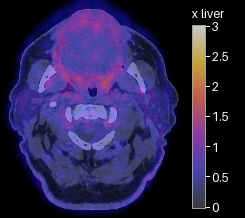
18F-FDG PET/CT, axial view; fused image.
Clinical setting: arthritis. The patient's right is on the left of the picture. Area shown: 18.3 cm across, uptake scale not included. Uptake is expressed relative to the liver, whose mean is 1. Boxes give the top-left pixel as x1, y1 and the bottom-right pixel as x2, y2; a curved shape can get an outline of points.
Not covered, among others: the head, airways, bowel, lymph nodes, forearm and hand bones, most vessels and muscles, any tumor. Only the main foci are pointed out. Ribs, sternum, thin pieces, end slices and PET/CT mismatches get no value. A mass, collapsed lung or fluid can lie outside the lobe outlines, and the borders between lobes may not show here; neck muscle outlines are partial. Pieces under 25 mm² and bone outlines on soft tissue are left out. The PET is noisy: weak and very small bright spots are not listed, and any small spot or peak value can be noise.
Level of the upper cervical spine.
Anatomy and uptake:
- Cervical vertebrae (parts of two levels): x1=68 y1=103 x2=111 y2=122 and x1=74 y1=136 x2=88 y2=145; mean uptake 0.6 times the liver's